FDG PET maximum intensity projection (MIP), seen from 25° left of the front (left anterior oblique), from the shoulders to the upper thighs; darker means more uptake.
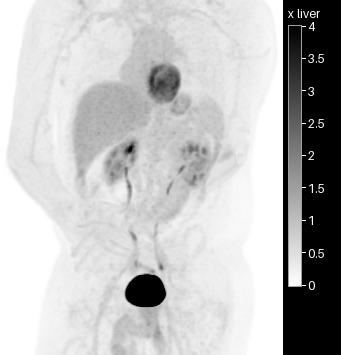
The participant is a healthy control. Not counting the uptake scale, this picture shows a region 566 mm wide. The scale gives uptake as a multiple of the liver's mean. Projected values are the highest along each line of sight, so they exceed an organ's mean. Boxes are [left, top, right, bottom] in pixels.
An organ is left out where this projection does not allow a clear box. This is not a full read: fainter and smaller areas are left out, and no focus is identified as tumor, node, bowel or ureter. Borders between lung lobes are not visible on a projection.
[{"structure": "heart", "location": "[115, 54, 182, 105]", "uptake": "up to 3.4 x liver"}, {"structure": "liver", "location": "[69, 81, 164, 176]", "uptake": "around 1.1 on the scale as projected"}, {"structure": "spleen", "location": "[180, 92, 225, 144]", "uptake": "around 0.8 on the scale as projected"}, {"structure": "right kidney", "location": "[99, 134, 142, 186]", "uptake": "peak above the display maximum of 4 x liver"}, {"structure": "left kidney", "location": "[173, 134, 214, 189]", "uptake": "up to 2.3 x liver"}, {"structure": "bladder", "location": "[123, 273, 167, 308]", "uptake": "peak above the display maximum of 4 x liver"}]